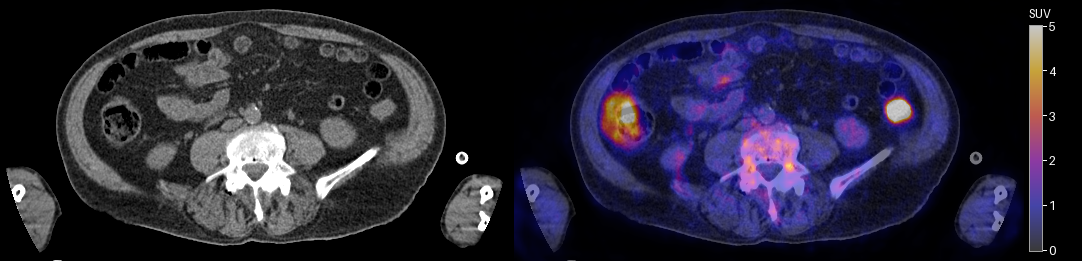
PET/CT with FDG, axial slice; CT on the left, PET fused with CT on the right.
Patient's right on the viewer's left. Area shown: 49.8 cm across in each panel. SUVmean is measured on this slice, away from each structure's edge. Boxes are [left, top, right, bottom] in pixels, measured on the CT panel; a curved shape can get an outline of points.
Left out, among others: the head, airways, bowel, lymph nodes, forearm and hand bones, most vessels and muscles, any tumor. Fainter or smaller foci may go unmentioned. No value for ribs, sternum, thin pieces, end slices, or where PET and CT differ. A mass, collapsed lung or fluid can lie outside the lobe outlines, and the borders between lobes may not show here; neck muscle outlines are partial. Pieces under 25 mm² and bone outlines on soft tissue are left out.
Lower abdomen, at the iliac crests.
Left kidney, [320, 118, 354, 148], SUVmean 1.5. The right kidney is at [146, 144, 176, 168]. Aorta, [243, 105, 260, 123], SUVmean 1.1. Inferior vena cava: [223, 118, 242, 129]. Left deep back muscles [264, 189, 316, 232]: SUVmean 0.8. Right deep back muscles [191, 192, 251, 234]: SUVmean 0.8. Left psoas, [284, 127, 322, 164], SUVmean 0.7. The right psoas is at [191, 132, 223, 171], SUVmean 0.9. The left ilium is at outline 372,147 379,147 373,157 335,181 322,198 318,197 315,188 318,179 344,169, SUVmean 1.6. Vertebrae (parts of two levels) [228, 133, 293, 194] and [254, 201, 262, 218]: SUVmean 2.4.
There is also increased uptake at [373, 99, 396, 121], [102, 100, 121, 124] and [93, 99, 103, 117] (highest among them: peak above SUV 5, the top of the scale), outside the named organs.